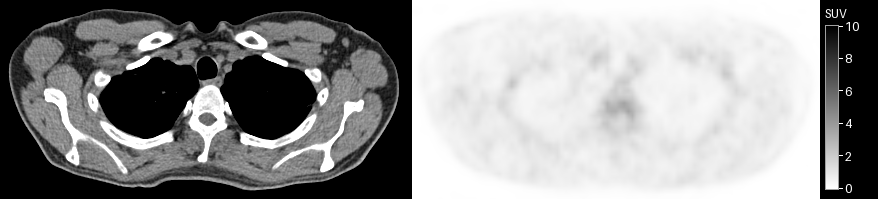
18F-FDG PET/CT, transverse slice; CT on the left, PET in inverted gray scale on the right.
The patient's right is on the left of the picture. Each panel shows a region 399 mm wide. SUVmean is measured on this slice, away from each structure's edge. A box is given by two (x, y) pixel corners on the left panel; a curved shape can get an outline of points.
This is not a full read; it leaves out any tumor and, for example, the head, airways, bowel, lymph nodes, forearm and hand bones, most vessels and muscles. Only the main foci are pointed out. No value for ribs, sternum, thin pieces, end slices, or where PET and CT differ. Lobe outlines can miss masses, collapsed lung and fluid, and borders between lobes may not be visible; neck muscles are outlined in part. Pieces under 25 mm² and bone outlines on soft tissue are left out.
The slice passes through the chest.
| Structure | Location | Uptake |
|---|---|---|
| left upper lobe | (221, 57)-(314, 138) | SUVmean about 0.5 |
| right upper lobe | (101, 59)-(197, 138) | SUVmean about 0.6 |
| left deep back muscles | (213, 132)-(242, 159) | SUVmean about 1.0 |
| right deep back muscles | (170, 131)-(203, 156) | SUVmean about 0.9 |
| left clavicle | (237, 31)-(268, 50) | SUVmean about 0.8 |
| right clavicle | (137, 32)-(170, 51) | SUVmean about 0.7 |
| left scapula | outline (358, 100) (363, 101) (362, 108) (346, 118) (342, 132) (331, 146) (333, 165) (330, 168) (321, 170) (324, 151) (312, 148) (277, 165) (292, 151) (331, 138) (340, 126) (344, 104) | SUVmean about 1.0 |
| right scapula | outline (49, 87) (58, 88) (65, 95) (72, 124) (104, 144) (120, 161) (123, 170) (104, 148) (91, 140) (89, 143) (82, 139) (76, 141) (77, 163) (66, 157) (72, 139) (58, 107) (44, 96) | SUVmean about 1.1 |
| vertebrae (parts of two levels) | (200, 86)-(217, 91) and (189, 92)-(226, 161) | SUVmean about 2.6 |
| right ribs | (127, 57)-(148, 68) and (95, 72)-(109, 85) and (89, 94)-(97, 111) and (183, 102)-(191, 114) and outline (101, 122) (138, 139) (152, 139) (167, 133) (170, 134) (170, 139) (149, 147) (132, 147) (113, 138) | - |
| left ribs | (263, 54)-(286, 65) and (306, 69)-(320, 81) and (318, 89)-(326, 104) and (225, 103)-(231, 114) and outline (312, 115) (314, 119) (305, 133) (277, 147) (254, 145) (241, 139) (242, 134) (264, 140) (280, 139) | - |